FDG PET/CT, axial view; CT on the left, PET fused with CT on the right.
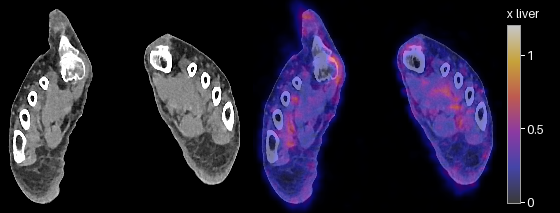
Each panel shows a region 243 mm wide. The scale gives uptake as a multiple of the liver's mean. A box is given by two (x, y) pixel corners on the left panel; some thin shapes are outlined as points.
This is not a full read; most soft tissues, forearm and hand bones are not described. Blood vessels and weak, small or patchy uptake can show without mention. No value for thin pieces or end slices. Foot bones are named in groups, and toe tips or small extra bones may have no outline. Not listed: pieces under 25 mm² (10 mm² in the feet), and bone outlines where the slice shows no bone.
The slice passes through the ankles or feet.
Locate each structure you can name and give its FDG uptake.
Left metatarsals (149, 43)-(171, 72) and (222, 100)-(233, 130) and (212, 85)-(221, 105) and (202, 71)-(210, 87) and (188, 62)-(196, 76): about 0.1 x liver. Right metatarsals, (13, 90)-(36, 162) and (60, 54)-(84, 81) and (39, 76)-(49, 89), about 0.2 x liver. The right toe bones are at (59, 28)-(78, 55).